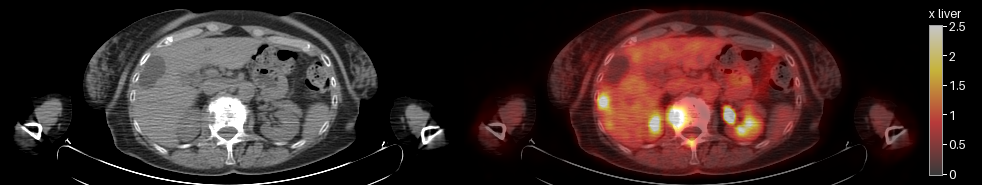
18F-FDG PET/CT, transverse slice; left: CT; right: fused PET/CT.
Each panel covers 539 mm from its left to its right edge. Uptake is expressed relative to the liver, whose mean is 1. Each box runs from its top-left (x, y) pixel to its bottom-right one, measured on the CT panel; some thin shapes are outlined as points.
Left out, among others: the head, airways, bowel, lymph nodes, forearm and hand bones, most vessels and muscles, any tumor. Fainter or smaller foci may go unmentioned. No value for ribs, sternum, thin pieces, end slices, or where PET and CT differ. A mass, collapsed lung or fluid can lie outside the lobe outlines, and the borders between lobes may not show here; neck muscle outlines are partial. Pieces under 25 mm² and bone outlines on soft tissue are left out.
Abdominal level.
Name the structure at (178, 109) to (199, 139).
Right kidney, mean uptake 2.3 times the liver's.
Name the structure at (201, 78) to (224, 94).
Inferior vena cava, mean uptake 0.9 times the liver's.
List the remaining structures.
Left psoas: (248, 120) to (251, 128)
Left kidney: (260, 109) to (299, 140); mean uptake 1.7 times the liver's
Left humerus: (421, 126) to (438, 143)
Right deep back muscles: (174, 147) to (225, 166); mean uptake 0.5 times the liver's
Left ribs: (305, 45) to (313, 49) and (322, 55) to (329, 66) and (331, 78) to (335, 86) and (332, 96) to (336, 105) and (320, 122) to (328, 132) and (292, 141) to (304, 148) and (274, 142) to (283, 144)
Right ribs: (158, 37) to (170, 45) and (140, 54) to (148, 64) and (133, 73) to (138, 81) and (130, 90) to (134, 101) and (134, 121) to (140, 131) and (155, 145) to (165, 152) and (178, 145) to (189, 147)
Portal and splenic vein: (206, 69) to (215, 75)
Left deep back muscles: (235, 142) to (283, 166); mean uptake 0.4 times the liver's
Right psoas: (202, 126) to (206, 133)
Stomach: (252, 58) to (287, 98) and (268, 49) to (273, 57); mean uptake 0.9 times the liver's
Spleen: (302, 103) to (328, 138); mean uptake 0.6 times the liver's
Right humerus: (23, 123) to (41, 138)
Aorta: (237, 81) to (254, 99); mean uptake 0.9 times the liver's
Liver: outline (232, 36) (251, 37) (260, 41) (249, 61) (236, 68) (204, 63) (194, 71) (182, 72) (182, 80) (194, 87) (197, 94) (194, 103) (178, 121) (177, 145) (165, 147) (148, 138) (134, 115) (134, 106) (138, 110) (145, 109) (145, 97) (139, 92) (136, 94) (137, 86) (145, 89) (153, 86) (156, 78) (164, 72) (163, 60) (157, 56) (156, 51) (184, 40); here 1.0 times the whole liver's mean
Pancreas: (275, 100) to (300, 113)
Vertebra: (207, 98) to (252, 164); mean uptake 0.8 times the liver's away from the focus
Increased uptake in or close to the left kidney lies at (260, 107) to (270, 122) and (273, 118) to (289, 133); highest among them: peak over 2.5 x liver, where the scale ends. On PET there is increased uptake at (185, 116) to (195, 131), in or next to the right kidney (peak over 2.5 x liver, where the scale ends).
A focus of increased uptake lies over the spine, at (204, 109) to (220, 127); peak over 2.5 x liver, where the scale ends.
There is increased uptake at (135, 95) to (143, 107) (peak over 2.5 x liver, where the scale ends).